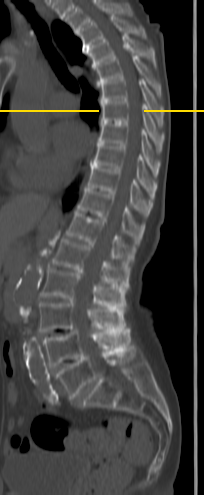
The yellow line on this side view shows where the following axial slice lies.
The slice is at T7.
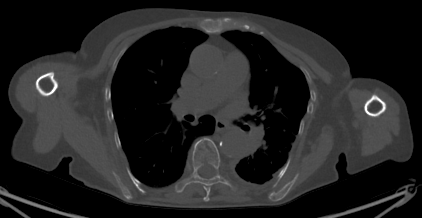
Transverse CT slice, bone window.
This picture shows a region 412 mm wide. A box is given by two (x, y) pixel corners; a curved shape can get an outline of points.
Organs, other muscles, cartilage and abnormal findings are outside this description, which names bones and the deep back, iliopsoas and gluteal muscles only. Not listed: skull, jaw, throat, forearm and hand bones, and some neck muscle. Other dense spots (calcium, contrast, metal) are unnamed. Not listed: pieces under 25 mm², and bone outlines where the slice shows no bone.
The part of T6 is at (204, 187)-(210, 200). The T7 vertebra is at outline (203, 138) (215, 145) (219, 166) (217, 170) (208, 163) (203, 164) (197, 169) (198, 175) (210, 179) (219, 174) (235, 184) (234, 190) (221, 182) (209, 185) (192, 182) (180, 192) (175, 190) (179, 182) (192, 174) (194, 144). Left rib 3 at (302, 69)-(311, 83). Left rib 4: (311, 92)-(315, 101). The left rib 5 is at (307, 104)-(312, 114). Left rib 6 at (298, 122)-(303, 135). Left rib 7: (273, 162)-(288, 187). Right rib 3 at (111, 50)-(123, 72). Right rib 4 at (105, 89)-(109, 101). Right rib 5: (108, 111)-(113, 122). The right rib 6 is at (115, 134)-(120, 149). Right rib 7: (128, 172)-(144, 192). Sternum: (199, 19)-(228, 32). Left humerus: (364, 95)-(385, 116). Right humerus: (35, 71)-(57, 96). The left scapula is at (270, 176)-(297, 199). Right scapula at (115, 175)-(131, 198). Left paraspinal muscles: (212, 186)-(238, 198). Right paraspinal muscles at (179, 184)-(202, 198).